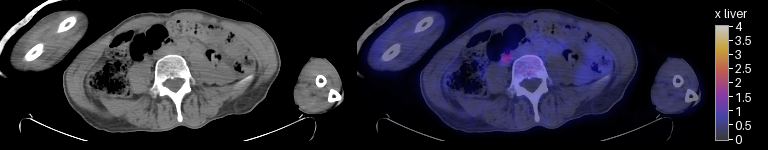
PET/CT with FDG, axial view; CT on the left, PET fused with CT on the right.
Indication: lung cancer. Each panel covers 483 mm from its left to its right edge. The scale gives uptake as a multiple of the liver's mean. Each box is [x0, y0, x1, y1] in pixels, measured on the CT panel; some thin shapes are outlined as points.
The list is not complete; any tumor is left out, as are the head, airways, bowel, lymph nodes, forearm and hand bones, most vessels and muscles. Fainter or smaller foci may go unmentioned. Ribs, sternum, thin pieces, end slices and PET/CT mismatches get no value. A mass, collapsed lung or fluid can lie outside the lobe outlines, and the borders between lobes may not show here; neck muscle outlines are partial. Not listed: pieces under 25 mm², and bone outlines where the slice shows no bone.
Abdominal level.
Outlined structures:
- Left deep back muscles: [183, 92, 222, 125]; mean uptake 0.3 times the liver's
- Right deep back muscles: [128, 100, 174, 128]; mean uptake 0.4 times the liver's
- Left psoas: [187, 49, 215, 82]; mean uptake 0.3 times the liver's
- Right psoas: [129, 62, 151, 92]; mean uptake 0.3 times the liver's
- Left ilium: [242, 76, 251, 81]
- Vertebra: [150, 55, 191, 120]; mean uptake 0.9 times the liver's